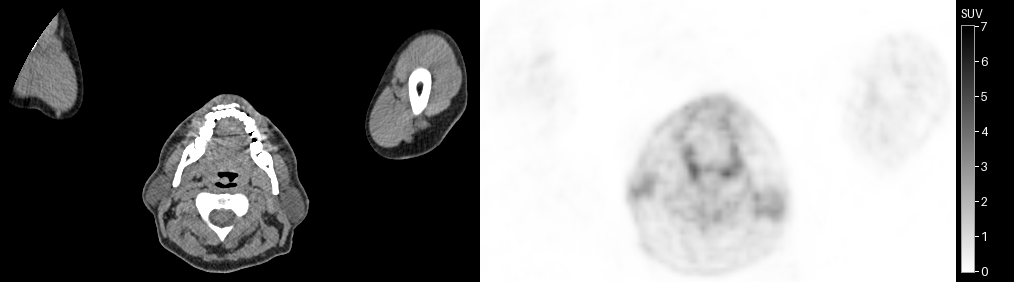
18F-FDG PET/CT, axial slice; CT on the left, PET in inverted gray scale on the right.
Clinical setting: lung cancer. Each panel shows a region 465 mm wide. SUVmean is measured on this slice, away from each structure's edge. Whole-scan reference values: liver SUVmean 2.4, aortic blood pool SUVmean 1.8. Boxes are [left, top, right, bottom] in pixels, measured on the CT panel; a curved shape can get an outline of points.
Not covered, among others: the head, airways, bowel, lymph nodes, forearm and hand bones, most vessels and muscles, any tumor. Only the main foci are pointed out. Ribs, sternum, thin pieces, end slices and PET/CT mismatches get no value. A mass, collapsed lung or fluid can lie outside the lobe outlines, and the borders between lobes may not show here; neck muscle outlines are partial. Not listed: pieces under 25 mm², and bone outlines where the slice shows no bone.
Level of the upper cervical spine.
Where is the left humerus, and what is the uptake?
At [409, 67, 430, 114]; SUVmean 0.4.
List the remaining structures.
Cervical vertebra: [196, 194, 247, 219] and [210, 224, 230, 239]; SUVmean 1.5
A focus of increased uptake lies at the level of the upper neck, near the midline, in front of the spine, at [209, 162, 219, 179]; peak SUV 4.3 in this picture. There is a focus of increased uptake at the level of the upper neck, left of the midline, in front of the spine (peak SUV 4.2 in this picture), at [242, 168, 252, 176].